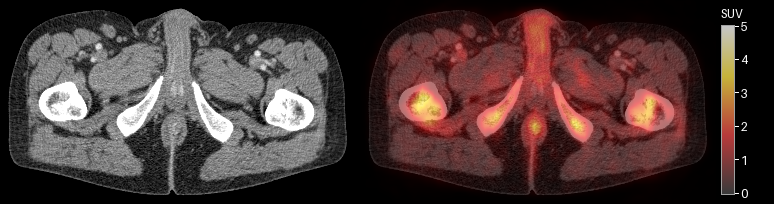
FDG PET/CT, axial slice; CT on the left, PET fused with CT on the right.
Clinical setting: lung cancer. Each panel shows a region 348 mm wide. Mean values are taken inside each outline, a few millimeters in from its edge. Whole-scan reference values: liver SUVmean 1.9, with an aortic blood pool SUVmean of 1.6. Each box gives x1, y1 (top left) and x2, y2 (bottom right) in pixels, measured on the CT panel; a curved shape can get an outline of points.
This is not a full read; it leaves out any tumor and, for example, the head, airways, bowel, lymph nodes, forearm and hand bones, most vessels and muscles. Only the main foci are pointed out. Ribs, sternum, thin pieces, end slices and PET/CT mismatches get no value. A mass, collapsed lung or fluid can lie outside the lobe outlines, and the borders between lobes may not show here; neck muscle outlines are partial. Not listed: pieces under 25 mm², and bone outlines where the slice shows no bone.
Pelvis.
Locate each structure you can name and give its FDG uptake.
Left gluteus maximus, x1=203 y1=134 x2=319 y2=180, mean SUV 0.6. The right gluteus maximus is at x1=32 y1=127 x2=139 y2=173, mean SUV 0.5. Left iliopsoas muscle: x1=269 y1=79 x2=280 y2=90. The right iliopsoas muscle is at x1=75 y1=76 x2=80 y2=83. Left ischiopubic ramus and ischium outline 192,82 199,87 208,106 231,122 231,132 226,140 218,140 207,129 195,101: mean SUV 2.5. Right ischiopubic ramus and ischium, outline 161,76 153,106 140,126 124,135 117,124 118,116 139,104, mean SUV 2.4. Left femur, x1=265 y1=89 x2=313 y2=130, mean SUV 2.1. The right femur is at x1=39 y1=81 x2=86 y2=121, mean SUV 2.4.